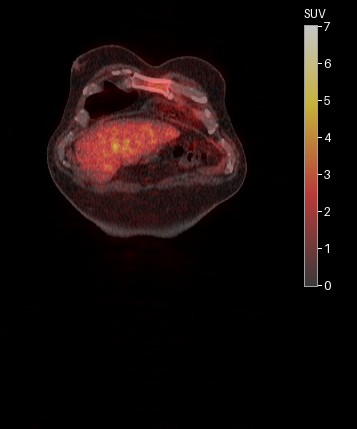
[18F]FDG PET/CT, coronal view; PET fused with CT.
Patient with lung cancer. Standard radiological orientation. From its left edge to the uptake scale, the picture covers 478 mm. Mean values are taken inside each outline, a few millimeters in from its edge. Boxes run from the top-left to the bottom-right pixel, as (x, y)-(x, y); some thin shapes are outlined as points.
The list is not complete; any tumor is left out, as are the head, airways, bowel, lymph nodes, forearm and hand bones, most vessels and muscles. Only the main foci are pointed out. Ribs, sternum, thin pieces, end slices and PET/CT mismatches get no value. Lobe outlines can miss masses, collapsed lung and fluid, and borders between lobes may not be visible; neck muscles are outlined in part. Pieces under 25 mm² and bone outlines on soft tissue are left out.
The plane lies in the front part of the trunk.
Structures:
Liver: (75, 118)-(179, 181); SUVmean 2.4
Right middle lobe: (86, 84)-(135, 117); SUVmean 0.2
Sternum: (131, 73)-(168, 96)
Right rib: (83, 88)-(85, 93)
Left rib: (198, 96)-(206, 102)